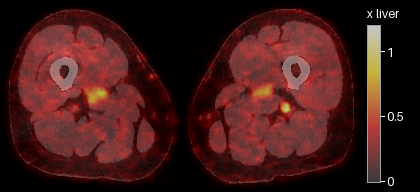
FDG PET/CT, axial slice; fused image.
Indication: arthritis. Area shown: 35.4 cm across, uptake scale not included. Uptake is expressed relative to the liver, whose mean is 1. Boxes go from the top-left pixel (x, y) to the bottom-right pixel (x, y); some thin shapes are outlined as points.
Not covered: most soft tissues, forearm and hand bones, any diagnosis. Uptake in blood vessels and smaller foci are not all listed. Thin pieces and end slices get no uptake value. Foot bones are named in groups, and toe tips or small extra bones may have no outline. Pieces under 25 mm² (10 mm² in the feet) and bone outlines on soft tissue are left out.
Thigh level.
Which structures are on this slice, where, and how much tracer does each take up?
On this slice:
- Left femur: (282, 54) to (310, 88); about 0.1 x liver
- Right femur: (50, 56) to (77, 90); about 0.1 x liver